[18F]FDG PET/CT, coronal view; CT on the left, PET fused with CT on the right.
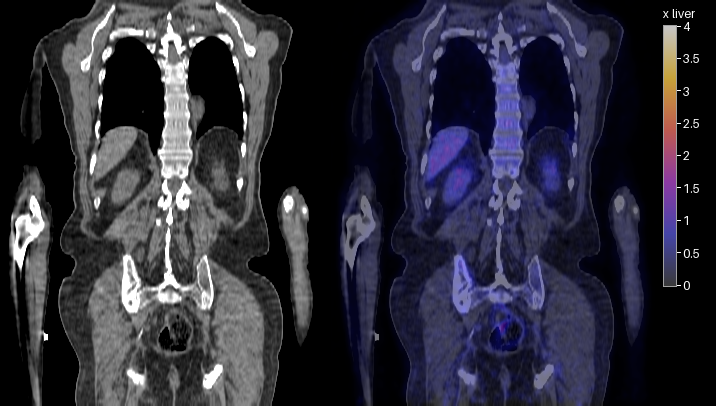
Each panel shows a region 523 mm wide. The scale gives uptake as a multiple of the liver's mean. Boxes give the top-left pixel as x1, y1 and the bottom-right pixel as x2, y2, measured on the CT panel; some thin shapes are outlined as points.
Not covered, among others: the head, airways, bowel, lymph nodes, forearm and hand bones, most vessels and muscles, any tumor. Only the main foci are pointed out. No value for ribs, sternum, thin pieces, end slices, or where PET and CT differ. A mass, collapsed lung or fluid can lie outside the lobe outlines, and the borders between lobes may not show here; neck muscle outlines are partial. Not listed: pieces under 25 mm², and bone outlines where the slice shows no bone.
The plane lies in the back part of the trunk.
On this slice:
- Left kidney: x1=214 y1=169 x2=223 y2=183
- Right kidney: x1=112 y1=169 x2=137 y2=202
- Liver: x1=96 y1=128 x2=136 y2=177; here 0.9 times the whole liver's mean
- Left lower lobe: x1=189 y1=41 x2=242 y2=136; mean uptake 0.2 times the liver's
- Right lower lobe: x1=102 y1=41 x2=163 y2=152; mean uptake 0.2 times the liver's
- Aorta: x1=196 y1=97 x2=204 y2=118
- Left deep back muscles: x1=172 y1=200 x2=216 y2=280 and x1=173 y1=12 x2=195 y2=33; mean uptake 0.2 times the liver's
- Right deep back muscles: x1=125 y1=206 x2=163 y2=280 and x1=142 y1=16 x2=165 y2=33; mean uptake 0.2 times the liver's
- Left gluteus maximus: x1=213 y1=265 x2=262 y2=405; mean uptake 0.2 times the liver's
- Right gluteus maximus: x1=87 y1=265 x2=129 y2=405; mean uptake 0.3 times the liver's
- Left psoas: x1=191 y1=178 x2=193 y2=183
- Right psoas: x1=151 y1=172 x2=158 y2=190
- Left ilium: x1=197 y1=256 x2=212 y2=308; mean uptake 0.5 times the liver's
- Left ischium: x1=203 y1=365 x2=221 y2=389
- Right ilium: x1=122 y1=253 x2=139 y2=311; mean uptake 0.6 times the liver's
- Right ischium: x1=127 y1=369 x2=144 y2=383
- Sacrum: x1=136 y1=275 x2=204 y2=308; mean uptake 0.5 times the liver's
- Left humerus: x1=284 y1=197 x2=292 y2=211
- Right humerus: x1=29 y1=197 x2=42 y2=233; mean uptake 0.2 times the liver's
- Left scapula: outline 217,3 223,9 233,12 234,21 237,22 240,33 243,34 243,40 249,47 253,47 254,52 251,58 250,55 246,55 238,28 231,18 224,15 223,11 218,11 216,8
- Right scapula: outline 112,6 113,8 105,22 105,27 101,27 95,34 88,71 83,71 81,62 90,55 95,28 106,18
- Vertebrae (parts of 15 levels): x1=167 y1=12 x2=170 y2=18 and x1=167 y1=22 x2=173 y2=33 and x1=187 y1=25 x2=193 y2=33 and x1=147 y1=31 x2=155 y2=36 and x1=161 y1=34 x2=180 y2=46 and x1=174 y1=41 x2=184 y2=52 and x1=160 y1=44 x2=167 y2=61 and x1=164 y1=62 x2=186 y2=80 and x1=165 y1=81 x2=187 y2=99 and x1=164 y1=100 x2=188 y2=115 and x1=164 y1=116 x2=190 y2=133 and x1=161 y1=134 x2=190 y2=152 and x1=160 y1=156 x2=190 y2=177 and x1=162 y1=181 x2=170 y2=208 and x1=176 y1=181 x2=190 y2=208 and x1=158 y1=197 x2=163 y2=205 and x1=182 y1=200 x2=187 y2=208 and x1=166 y1=209 x2=172 y2=224 and x1=156 y1=219 x2=159 y2=224 and x1=166 y1=228 x2=169 y2=243 and x1=165 y1=244 x2=168 y2=261 and x1=166 y1=262 x2=171 y2=271; mean uptake 0.7 times the liver's
- Right ribs: outline 123,28 132,28 133,31 141,31 141,33 124,33 123,36 113,36 112,40 110,40 111,34 113,34 114,31 122,31 and x1=147 y1=44 x2=154 y2=52 and x1=103 y1=50 x2=109 y2=61 and x1=158 y1=56 x2=164 y2=68 and x1=99 y1=72 x2=104 y2=83 and x1=99 y1=94 x2=101 y2=111 and x1=95 y1=122 x2=98 y2=136 and x1=90 y1=156 x2=94 y2=171 and x1=95 y1=197 x2=99 y2=208
- Left ribs: x1=219 y1=34 x2=232 y2=46 and x1=189 y1=37 x2=201 y2=46 and x1=183 y1=56 x2=188 y2=68 and x1=233 y1=56 x2=238 y2=68 and x1=240 y1=84 x2=243 y2=99 and x1=243 y1=112 x2=246 y2=127 and x1=242 y1=144 x2=245 y2=155 and x1=238 y1=178 x2=242 y2=190